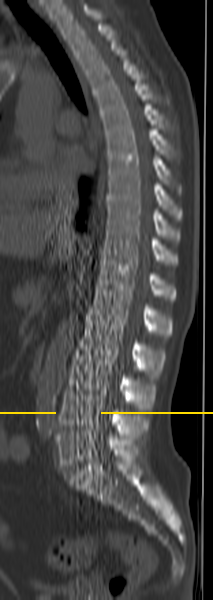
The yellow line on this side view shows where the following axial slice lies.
The line runs through the body of L4.
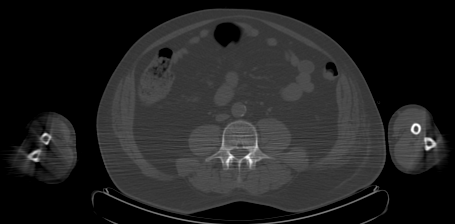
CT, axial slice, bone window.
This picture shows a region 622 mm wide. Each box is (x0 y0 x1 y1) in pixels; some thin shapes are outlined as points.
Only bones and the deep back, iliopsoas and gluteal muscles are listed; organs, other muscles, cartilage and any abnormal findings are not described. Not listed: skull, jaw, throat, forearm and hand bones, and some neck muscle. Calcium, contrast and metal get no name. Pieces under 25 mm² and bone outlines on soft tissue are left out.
L4: (206 121 269 169). Left paraspinal muscles at (244 162 288 192). Right paraspinal muscles at (191 164 235 192). Left psoas muscle at (258 119 288 152). Right psoas muscle: (190 125 219 154).